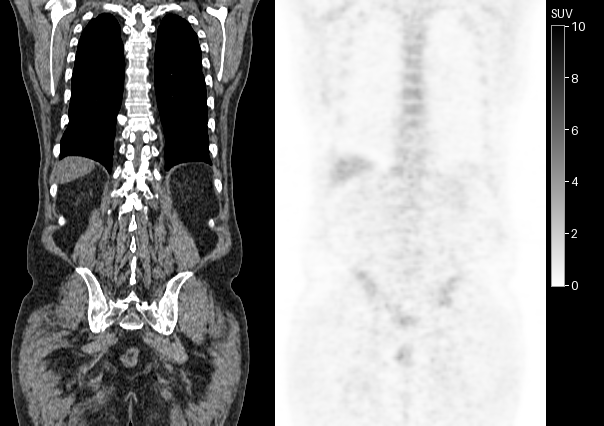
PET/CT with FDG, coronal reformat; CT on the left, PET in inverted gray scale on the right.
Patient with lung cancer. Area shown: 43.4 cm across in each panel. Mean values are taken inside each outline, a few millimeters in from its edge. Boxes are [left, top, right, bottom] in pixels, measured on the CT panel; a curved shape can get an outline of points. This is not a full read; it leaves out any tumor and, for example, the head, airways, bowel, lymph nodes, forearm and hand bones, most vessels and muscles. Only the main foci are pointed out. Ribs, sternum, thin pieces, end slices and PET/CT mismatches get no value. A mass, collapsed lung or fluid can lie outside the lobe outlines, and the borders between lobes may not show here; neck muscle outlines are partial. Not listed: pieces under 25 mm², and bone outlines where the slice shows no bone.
The plane lies in the back part of the trunk.
The liver is at [56, 156, 94, 181], SUVmean 2.2. Left lower lobe [154, 30, 210, 168]: SUVmean 0.3, well below the liver. Right lower lobe, [60, 64, 124, 170], SUVmean 0.4, well below the liver. The left upper lobe is at [158, 15, 200, 67], SUVmean 0.3, well below the liver. Right upper lobe [72, 13, 124, 80]: SUVmean 0.4, well below the liver. Left deep back muscles, [137, 201, 172, 290] and [143, 0, 159, 7], SUVmean 0.8. The right deep back muscles are at [97, 216, 129, 296] and [116, 0, 132, 7], SUVmean 0.7. Left gluteus maximus, [186, 334, 237, 425], SUVmean 0.5. Right gluteus maximus, [22, 308, 77, 425] and [95, 392, 105, 402], SUVmean 0.5. Left gluteus medius [178, 278, 223, 341]: SUVmean 0.5. Right gluteus medius [60, 272, 88, 320]: SUVmean 0.5. The left ilium is at [156, 270, 191, 333], SUVmean 1.3. The right ilium is at [76, 266, 106, 331], SUVmean 1.2. Sacrum outline 131,291 138,298 137,303 139,306 143,302 146,302 147,306 155,302 153,312 160,317 160,331 154,329 142,313 137,311 137,306 133,299 129,300 124,311 121,311 117,318 102,329 103,315 110,309 109,300 114,304 118,300 120,300 121,304 126,304 127,302 123,300 129,296 and [120, 315, 142, 329]: SUVmean 1.1. Left scapula, outline 221,6 224,6 226,12 223,23 224,48 222,56 222,68 221,76 218,80 217,75 221,63 223,44 222,26 217,18 207,12 206,8 216,9 220,8, SUVmean 1.1. Right scapula, outline 48,0 74,0 74,7 72,10 70,12 67,12 64,16 62,16 59,19 53,30 53,35 51,39 51,78 53,83 53,93 52,95 51,93 51,73 50,72 50,45 51,44 51,34 52,33 52,21 51,20 51,13 49,9 45,7, SUVmean 1.2. Vertebrae (parts of 17 levels), [132, 4, 143, 12] and [118, 6, 134, 22] and [142, 6, 156, 22] and [127, 23, 149, 40] and [128, 43, 147, 57] and [127, 56, 147, 70] and [126, 71, 147, 85] and [127, 86, 148, 100] and [125, 103, 150, 115] and [127, 118, 149, 130] and [130, 133, 134, 142] and [143, 133, 148, 142] and [125, 145, 133, 159] and [140, 146, 150, 168] and [125, 161, 130, 162] and [121, 163, 152, 189] and [111, 182, 125, 196] and [143, 186, 152, 198] and [125, 193, 139, 211] and [119, 205, 124, 217] and [144, 206, 146, 213] and [129, 216, 136, 230] and [130, 236, 134, 250] and [131, 257, 134, 271] and [130, 274, 134, 284], SUVmean 2.2. Right ribs at [106, 4, 117, 10] and [83, 13, 92, 20] and [123, 24, 128, 33] and [74, 24, 80, 33] and [70, 38, 77, 46] and [67, 53, 73, 63] and [65, 69, 71, 82] and [64, 90, 69, 102] and [62, 114, 67, 127] and [118, 114, 125, 123] and [122, 128, 128, 138] and [54, 145, 59, 157] and [120, 145, 124, 153] and [114, 167, 120, 177] and [50, 184, 56, 194] and [59, 216, 64, 222]. Left ribs at [158, 4, 180, 14] and [189, 17, 197, 23] and [149, 24, 153, 31] and [198, 30, 204, 37] and [201, 43, 207, 52] and [203, 58, 208, 68] and [205, 75, 211, 87] and [207, 98, 213, 108] and [150, 116, 152, 123] and [207, 118, 214, 130] and [150, 129, 155, 140] and [209, 145, 216, 157] and [151, 146, 157, 155] and [153, 169, 159, 179] and [215, 178, 220, 190] and [208, 220, 213, 224].